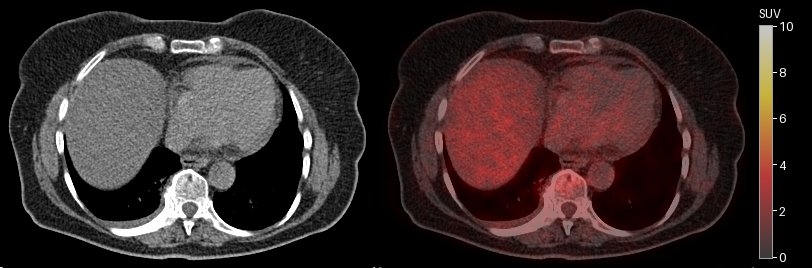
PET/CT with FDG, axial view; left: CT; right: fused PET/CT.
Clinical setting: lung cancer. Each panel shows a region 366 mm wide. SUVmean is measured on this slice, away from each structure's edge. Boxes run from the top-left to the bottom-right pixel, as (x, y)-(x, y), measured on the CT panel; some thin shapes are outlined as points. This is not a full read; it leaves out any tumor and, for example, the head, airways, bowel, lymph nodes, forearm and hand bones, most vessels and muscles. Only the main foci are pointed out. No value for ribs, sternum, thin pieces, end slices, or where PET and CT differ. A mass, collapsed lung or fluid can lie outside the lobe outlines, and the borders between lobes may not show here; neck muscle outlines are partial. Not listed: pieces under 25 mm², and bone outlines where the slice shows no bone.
Level of the lung bases and upper abdomen.
Liver, (67, 59)-(164, 187), SUVmean about 2.3. The left lower lobe is at (213, 139)-(302, 228), SUVmean about 0.6. The right lower lobe is at outline (155, 148) (165, 148) (177, 156) (180, 167) (163, 175) (159, 167) (157, 180) (152, 181) (159, 185) (154, 194) (158, 200) (156, 206) (147, 214) (125, 219) (99, 217) (87, 206) (76, 190) (65, 155) (66, 152) (81, 181) (97, 191) (113, 193) (137, 177), SUVmean about 0.8. Left upper lobe at (271, 90)-(301, 140). Myocardium, outline (248, 68) (261, 68) (272, 78) (275, 123) (260, 146) (252, 151) (236, 152) (231, 151) (230, 145) (252, 138) (264, 121) (267, 111) (265, 79) (261, 75) (241, 78) (230, 88) (220, 109) (207, 115) (204, 121) (202, 113) (227, 79), SUVmean about 1.3. Left atrium: (197, 127)-(223, 146). Right atrium, (167, 102)-(196, 144), SUVmean about 2.0. Left ventricle (205, 76)-(266, 144): SUVmean about 1.6. Right ventricle (173, 64)-(240, 115): SUVmean about 1.6. The aorta is at (208, 161)-(235, 191), SUVmean about 1.5. The inferior vena cava is at (165, 135)-(187, 149). Left deep back muscles (193, 224)-(227, 243): SUVmean about 0.8. Right deep back muscles (148, 224)-(184, 243): SUVmean about 1.0. Sternum: (170, 40)-(205, 52). Vertebrae (parts of two levels) (165, 170)-(207, 224) and (184, 221)-(193, 234): SUVmean about 2.4. Right ribs: (77, 52)-(104, 80) and (59, 101)-(67, 120) and (56, 132)-(63, 154) and (65, 173)-(83, 208) and outline (165, 199) (172, 202) (173, 208) (159, 228) (135, 235) (121, 235) (113, 231) (130, 230) (149, 223) (163, 211). The left ribs are at (291, 92)-(301, 120) and (304, 132)-(310, 149) and (302, 156)-(309, 178) and (278, 195)-(298, 226) and outline (209, 201) (222, 221) (249, 234) (231, 234) (217, 228) (207, 209).